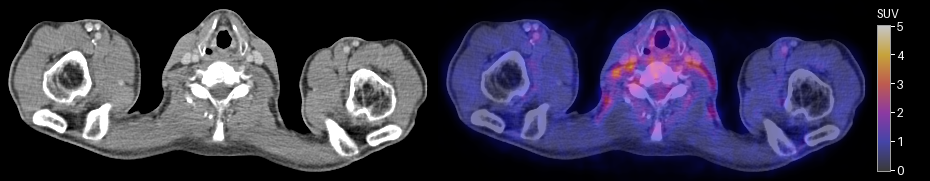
18F-FDG PET/CT, axial view; CT on the left, PET fused with CT on the right.
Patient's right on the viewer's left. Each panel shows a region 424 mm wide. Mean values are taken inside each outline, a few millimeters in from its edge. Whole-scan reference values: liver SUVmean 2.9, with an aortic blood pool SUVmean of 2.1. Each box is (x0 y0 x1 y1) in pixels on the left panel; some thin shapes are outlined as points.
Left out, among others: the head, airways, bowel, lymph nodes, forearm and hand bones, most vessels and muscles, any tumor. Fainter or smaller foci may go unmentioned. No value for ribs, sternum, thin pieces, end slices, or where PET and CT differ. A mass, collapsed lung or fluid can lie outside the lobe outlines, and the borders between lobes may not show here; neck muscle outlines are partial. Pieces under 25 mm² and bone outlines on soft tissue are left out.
Lower neck.
On this slice:
- Left deep back muscles (part): (228 109 250 134); SUVmean about 1.0
- Right deep back muscles (part): (182 109 207 132); SUVmean about 0.9
- Left clavicle: (325 120 356 154); SUVmean about 0.7
- Right clavicle: (83 104 111 138); SUVmean about 0.6
- Left humerus: (347 68 395 122); SUVmean about 0.4
- Right humerus: (43 51 90 104); SUVmean about 0.5
- Left scapula: (366 124 400 145); SUVmean about 0.4
- Right scapula: (34 109 66 132); SUVmean about 0.5
- Cervical vertebrae (parts of two levels): (197 62 250 84) and (191 84 209 95) and (225 84 247 103) and (231 92 247 97) and (194 93 207 97) and (214 122 222 138); SUVmean about 2.1